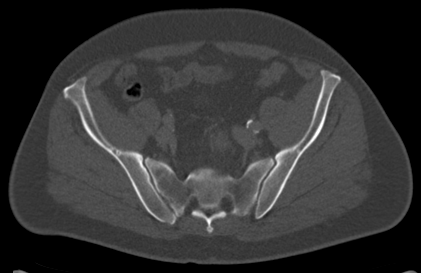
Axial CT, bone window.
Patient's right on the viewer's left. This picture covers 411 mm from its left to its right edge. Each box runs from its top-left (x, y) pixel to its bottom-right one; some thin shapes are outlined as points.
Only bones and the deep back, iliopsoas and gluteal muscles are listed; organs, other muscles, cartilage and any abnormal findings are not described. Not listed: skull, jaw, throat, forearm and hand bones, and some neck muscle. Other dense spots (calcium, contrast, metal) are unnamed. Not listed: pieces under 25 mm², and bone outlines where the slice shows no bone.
Pelvic level.
Structures:
- Left ilium: outline (324, 69) (340, 75) (340, 82) (329, 100) (323, 128) (298, 158) (272, 208) (258, 219) (256, 203) (262, 183) (275, 165) (276, 154) (294, 144) (310, 125) (321, 94) (321, 71)
- Right ilium: outline (81, 77) (85, 77) (86, 99) (100, 130) (116, 146) (142, 155) (149, 180) (174, 215) (174, 222) (161, 222) (144, 208) (123, 167) (84, 130) (78, 109) (63, 93) (66, 86)
- Sacrum: (144, 160) to (272, 232)
- Left deep back muscles: (217, 218) to (240, 234)
- Right deep back muscles: (178, 215) to (203, 234)
- Left gluteus maximus: (258, 176) to (364, 237)
- Right gluteus maximus: outline (52, 175) (76, 182) (142, 213) (154, 222) (157, 231) (144, 234) (67, 206) (49, 189) (47, 182)
- Left gluteus medius: outline (351, 96) (359, 104) (364, 130) (364, 149) (359, 160) (351, 168) (323, 178) (293, 197) (286, 197) (284, 193) (291, 179) (337, 131)
- Right gluteus medius: (47, 119) to (133, 197)
- Left gluteus minimus: outline (338, 85) (345, 90) (345, 101) (334, 129) (327, 140) (309, 154) (309, 147) (325, 124) (329, 102)
- Right gluteus minimus: outline (64, 104) (70, 104) (73, 107) (80, 124) (97, 149) (84, 143) (75, 134) (64, 111)
- Left iliopsoas: (258, 76) to (322, 146)
- Right iliopsoas: (89, 93) to (159, 148)